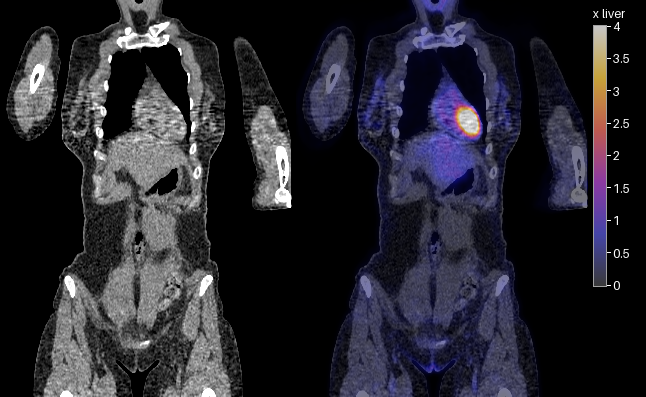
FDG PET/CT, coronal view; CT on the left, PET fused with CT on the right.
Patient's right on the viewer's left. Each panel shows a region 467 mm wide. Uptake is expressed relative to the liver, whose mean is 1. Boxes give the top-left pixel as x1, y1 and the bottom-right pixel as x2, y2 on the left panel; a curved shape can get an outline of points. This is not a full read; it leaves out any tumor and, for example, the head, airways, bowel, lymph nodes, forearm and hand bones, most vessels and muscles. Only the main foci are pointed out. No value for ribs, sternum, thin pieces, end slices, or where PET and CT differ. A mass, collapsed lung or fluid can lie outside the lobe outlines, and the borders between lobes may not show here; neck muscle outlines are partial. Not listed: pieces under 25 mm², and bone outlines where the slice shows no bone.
The plane lies in the front part of the trunk.
[{"structure": "liver", "location": "x1=105 y1=133 x2=185 y2=189", "uptake": "here 0.8 times the whole liver's mean"}, {"structure": "middle lobe of the right lung", "location": "x1=101 y1=91 x2=137 y2=138", "uptake": "about 0.1 x liver"}, {"structure": "upper lobe of the left lung", "location": "outline 166,45 171,45 175,48 181,68 187,76 189,138 187,138 188,125 183,113 168,96 141,55 143,48 159,50", "uptake": "about 0.1 x liver"}, {"structure": "upper lobe of the right lung", "location": "x1=108 y1=50 x2=145 y2=93", "uptake": "about 0.1 x liver"}, {"structure": "stomach with its contents", "location": "x1=139 y1=167 x2=182 y2=200", "uptake": "about 0.3 x liver"}, {"structure": "left lobe of the thyroid", "location": "x1=138 y1=0 x2=145 y2=8"}, {"structure": "right lobe of the thyroid", "location": "x1=130 y1=0 x2=137 y2=8"}, {"structure": "heart muscle", "location": "x1=165 y1=108 x2=184 y2=137", "uptake": "peak above the display maximum of 4 x liver"}, {"structure": "left ventricle", "location": "x1=172 y1=119 x2=181 y2=134"}, {"structure": "right ventricle", "location": "x1=135 y1=85 x2=172 y2=137", "uptake": "about 1.1 x liver"}, {"structure": "left iliopsoas muscle", "location": "x1=184 y1=289 x2=198 y2=339", "uptake": "about 0.2 x liver"}, {"structure": "right iliopsoas muscle", "location": "x1=78 y1=302 x2=83 y2=329"}, {"structure": "left iliac bone", "location": "x1=199 y1=275 x2=211 y2=295", "uptake": "about 0.4 x liver"}, {"structure": "right iliac bone", "location": "x1=64 y1=275 x2=75 y2=296", "uptake": "about 0.4 x liver"}, {"structure": "left clavicle", "location": "x1=149 y1=22 x2=167 y2=36"}, {"structure": "right clavicle", "location": "x1=124 y1=28 x2=130 y2=34"}, {"structure": "left femur", "location": "x1=201 y1=387 x2=215 y2=396", "uptake": "about 0.2 x liver"}, {"structure": "right femur", "location": "x1=60 y1=390 x2=72 y2=396"}, {"structure": "left humerus", "location": "x1=276 y1=145 x2=289 y2=201", "uptake": "about 0.2 x liver"}, {"structure": "right humerus", "location": "x1=30 y1=63 x2=43 y2=93", "uptake": "about 0.2 x liver"}, {"structure": "sternum", "location": "x1=125 y1=32 x2=154 y2=47"}, {"structure": "right ribs", "location": "x1=108 y1=56 x2=111 y2=62 and x1=104 y1=81 x2=108 y2=90 and x1=101 y1=107 x2=106 y2=115 and x1=96 y1=127 x2=101 y2=137"}, {"structure": "left ribs", "location": "x1=162 y1=35 x2=167 y2=44 and x1=177 y1=48 x2=181 y2=53 and x1=186 y1=73 x2=189 y2=81 and x1=189 y1=98 x2=191 y2=109 and x1=190 y1=123 x2=193 y2=131 and x1=189 y1=145 x2=195 y2=153 and x1=193 y1=167 x2=199 y2=178"}]